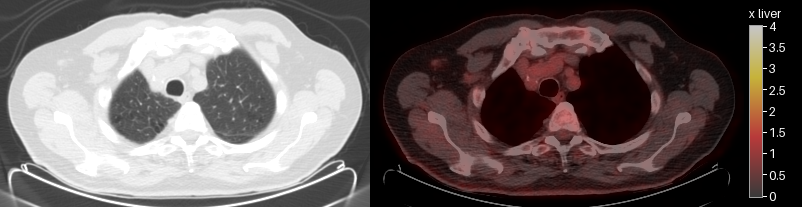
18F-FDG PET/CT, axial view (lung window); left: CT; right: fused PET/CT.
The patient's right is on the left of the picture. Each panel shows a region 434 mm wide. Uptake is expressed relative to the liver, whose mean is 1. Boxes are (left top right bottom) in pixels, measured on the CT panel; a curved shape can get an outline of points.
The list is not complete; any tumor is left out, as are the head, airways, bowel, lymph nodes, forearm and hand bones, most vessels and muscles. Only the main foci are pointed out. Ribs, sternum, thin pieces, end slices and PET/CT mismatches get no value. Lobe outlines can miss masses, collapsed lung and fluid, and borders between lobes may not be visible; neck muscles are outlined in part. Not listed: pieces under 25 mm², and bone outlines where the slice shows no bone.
Thoracic level.
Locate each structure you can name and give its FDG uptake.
[{"structure": "left lower lobe", "location": "(222 136 253 144)"}, {"structure": "left upper lobe", "location": "(192 47 275 137)", "uptake": "mean uptake 0.2 times the liver's"}, {"structure": "right upper lobe", "location": "(108 69 180 144)", "uptake": "mean uptake 0.2 times the liver's"}, {"structure": "left deep back muscles", "location": "(194 149 220 169)", "uptake": "mean uptake 0.4 times the liver's"}, {"structure": "right deep back muscles", "location": "(157 150 185 169)", "uptake": "mean uptake 0.3 times the liver's"}, {"structure": "left clavicle", "location": "(204 48 211 51)"}, {"structure": "right clavicle", "location": "(159 47 171 54)"}, {"structure": "left scapula", "location": "outline 309,112 314,113 316,119 303,126 297,141 281,155 278,160 280,169 274,170 264,166 251,166 245,169 248,164 265,163 274,159 293,143 299,135 303,116"}, {"structure": "right scapula", "location": "outline 56,112 69,116 74,137 89,152 95,155 101,151 103,154 110,153 121,159 127,165 127,170 104,160 96,167 94,174 79,170 77,168 85,161 86,155 73,140 69,129 63,123 55,121", "uptake": "mean uptake 0.4 times the liver's"}, {"structure": "sternum", "location": "(156 26 212 47)"}, {"structure": "vertebrae (parts of two levels)", "location": "(175 103 204 131) and (172 137 183 142) and (197 137 206 143) and (175 142 196 164) and (158 145 174 155) and (206 145 221 155)", "uptake": "mean uptake 0.8 times the liver's"}, {"structure": "right ribs", "location": "outline 141,38 146,52 135,67 119,77 129,58 131,48 and (99 90 109 106) and (100 122 115 141) and (131 139 166 155)"}, {"structure": "left ribs", "location": "(222 34 237 51) and (262 62 276 80) and (277 92 285 113) and outline 206,131 214,138 235,146 256,142 273,132 274,135 266,144 254,150 225,152 208,138"}]